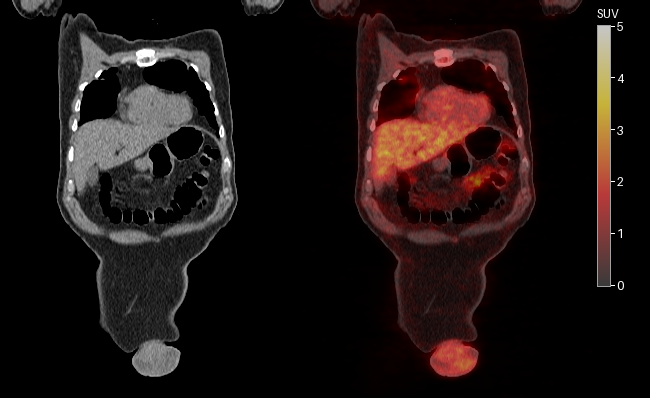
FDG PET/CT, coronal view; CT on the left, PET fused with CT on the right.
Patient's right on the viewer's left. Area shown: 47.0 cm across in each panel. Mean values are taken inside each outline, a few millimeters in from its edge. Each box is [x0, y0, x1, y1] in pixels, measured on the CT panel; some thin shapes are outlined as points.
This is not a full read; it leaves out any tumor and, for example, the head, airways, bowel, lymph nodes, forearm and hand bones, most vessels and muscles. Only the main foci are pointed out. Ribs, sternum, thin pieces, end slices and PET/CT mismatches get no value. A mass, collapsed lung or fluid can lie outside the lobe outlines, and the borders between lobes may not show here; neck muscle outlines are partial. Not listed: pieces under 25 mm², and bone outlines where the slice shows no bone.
The plane lies in the front part of the trunk.
On this slice:
- Gallbladder: [86, 165, 97, 185]; mean SUV 1.6
- Liver: [72, 120, 175, 192]; mean SUV 2.4
- Middle lobe of the right lung: [78, 86, 118, 125]; mean SUV 0.6
- Upper lobe of the left lung: outline 171,60 182,62 187,69 192,68 195,71 199,82 204,84 205,89 208,92 209,100 214,107 214,121 218,130 217,134 217,131 214,127 211,127 206,116 203,114 199,114 199,109 197,108 197,105 194,104 194,98 186,91 175,91 174,89 161,87 157,83 147,82 145,80 145,68 149,68 150,66 159,64 160,62 161,64 163,64 164,62 170,62; mean SUV 0.3
- Upper lobe of the right lung: [89, 68, 118, 85]
- Stomach with its contents: [133, 126, 203, 175]; mean SUV 0.3
- Heart muscle: [158, 94, 193, 125]; mean SUV 1.6
- Left ventricle: [166, 98, 188, 121]; mean SUV 1.6
- Right ventricle: [124, 84, 166, 125]; mean SUV 1.6
- Sternum: [135, 49, 155, 67]
- Right ribs: [95, 71, 100, 76] and [79, 83, 85, 89] and [75, 99, 79, 110] and [72, 120, 76, 130] and [68, 146, 71, 159]
- Left ribs: [191, 64, 196, 70] and [205, 81, 210, 89] and [215, 107, 217, 114] and [219, 126, 223, 136] and [225, 158, 228, 162]